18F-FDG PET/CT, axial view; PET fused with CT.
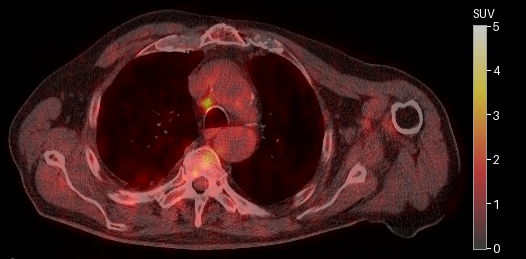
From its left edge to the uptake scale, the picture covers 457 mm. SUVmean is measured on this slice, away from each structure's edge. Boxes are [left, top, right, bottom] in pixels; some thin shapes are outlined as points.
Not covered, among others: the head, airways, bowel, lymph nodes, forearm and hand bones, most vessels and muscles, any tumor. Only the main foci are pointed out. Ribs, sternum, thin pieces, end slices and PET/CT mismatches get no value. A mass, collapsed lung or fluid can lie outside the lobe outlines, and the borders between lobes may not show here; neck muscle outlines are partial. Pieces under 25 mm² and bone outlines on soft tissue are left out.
Chest.
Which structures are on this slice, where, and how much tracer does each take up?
[{"structure": "lower lobe of the left lung", "location": "[233, 163, 293, 202]", "uptake": "mean SUV 0.4"}, {"structure": "lower lobe of the right lung", "location": "[131, 183, 149, 187]"}, {"structure": "upper lobe of the left lung", "location": "[242, 57, 323, 190]", "uptake": "mean SUV 0.4"}, {"structure": "upper lobe of the right lung", "location": "[97, 52, 201, 184]", "uptake": "mean SUV 0.5"}, {"structure": "aorta", "location": "[211, 69, 253, 117] and [214, 126, 256, 162]", "uptake": "mean SUV 1.3"}, {"structure": "left paraspinal muscles", "location": "[205, 203, 236, 227]", "uptake": "mean SUV 0.8"}, {"structure": "right paraspinal muscles", "location": "[160, 202, 193, 224]", "uptake": "mean SUV 1.0"}, {"structure": "left humerus", "location": "[391, 100, 421, 134]", "uptake": "mean SUV 0.3"}, {"structure": "left scapula", "location": "outline 356,164 365,169 364,178 360,183 344,187 328,206 297,218 306,210 325,204 342,186", "uptake": "mean SUV 0.9"}, {"structure": "right scapula", "location": "outline 50,150 57,151 64,157 65,170 75,189 94,200 111,222 121,224 122,227 107,226 102,212 69,186 63,171 46,162 44,153", "uptake": "mean SUV 1.0"}, {"structure": "sternum", "location": "[200, 23, 249, 45]"}, {"structure": "vertebrae (parts of two levels)", "location": "[184, 146, 223, 177] and outline 187,168 198,174 190,182 195,193 180,198 169,207 162,207 160,202 165,195 187,182 and outline 208,178 215,180 215,184 221,188 220,194 227,195 232,200 235,210 228,210 213,194 204,193 210,185 and [194, 197, 207, 227]", "uptake": "mean SUV 1.8"}, {"structure": "right ribs", "location": "[136, 39, 162, 56] and [90, 94, 99, 125] and [87, 149, 99, 179] and outline 180,170 181,181 167,188 158,201 154,198 125,204 110,196 117,192 153,191 170,182"}, {"structure": "left ribs", "location": "[278, 46, 310, 84] and [322, 131, 330, 161] and outline 223,174 228,185 239,196 266,213 240,212 236,203 220,185 and [294, 186, 313, 205]"}]
There is a focus of increased uptake in the chest, near the midline, next to the aorta (SUV up to 3.7 here), at [203, 98, 211, 109].